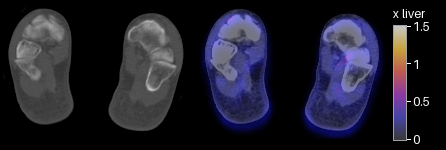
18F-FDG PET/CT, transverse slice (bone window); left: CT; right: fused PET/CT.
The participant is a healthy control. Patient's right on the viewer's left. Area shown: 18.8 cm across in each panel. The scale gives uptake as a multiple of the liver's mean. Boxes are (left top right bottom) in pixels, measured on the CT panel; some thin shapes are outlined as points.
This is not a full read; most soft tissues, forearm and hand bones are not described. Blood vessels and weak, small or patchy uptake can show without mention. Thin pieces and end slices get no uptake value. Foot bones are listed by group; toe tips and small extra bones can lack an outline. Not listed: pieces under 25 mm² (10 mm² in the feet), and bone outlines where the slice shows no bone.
The slice passes through the ankles or feet.
[{"structure": "left tarsal bones", "location": "(128 19 175 92)", "uptake": "mean uptake 0.1 times the liver's"}, {"structure": "right tarsal bones", "location": "(15 15 65 81)", "uptake": "mean uptake 0.1 times the liver's"}]